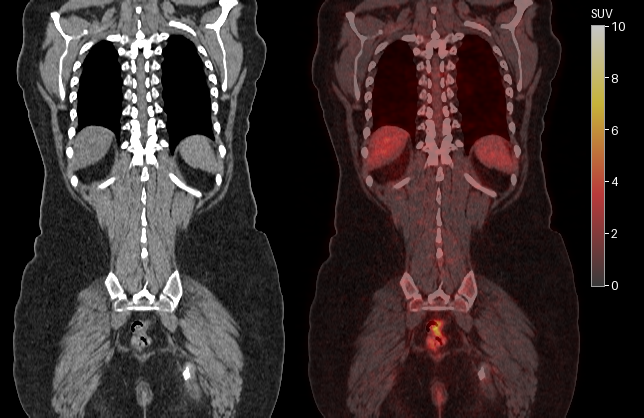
PET/CT with FDG, coronal reformat; left: CT; right: fused PET/CT.
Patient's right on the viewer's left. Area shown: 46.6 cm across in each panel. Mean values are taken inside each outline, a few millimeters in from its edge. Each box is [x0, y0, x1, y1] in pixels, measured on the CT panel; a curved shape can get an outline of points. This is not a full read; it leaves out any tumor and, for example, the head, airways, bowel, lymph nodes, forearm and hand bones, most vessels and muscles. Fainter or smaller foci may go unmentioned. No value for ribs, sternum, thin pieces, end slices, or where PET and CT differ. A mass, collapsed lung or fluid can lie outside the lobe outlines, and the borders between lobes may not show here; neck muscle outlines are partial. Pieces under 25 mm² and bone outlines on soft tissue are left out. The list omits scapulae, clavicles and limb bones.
The plane lies in the back part of the trunk.
On this slice:
Liver: [73, 126, 113, 168]; SUVmean 2.8
Left lower lobe: [161, 51, 212, 151]; SUVmean 1.0
Right lower lobe: [77, 64, 121, 136]; SUVmean 1.0
Left upper lobe: [163, 36, 201, 65]; SUVmean 1.1
Right upper lobe: [83, 41, 116, 65]; SUVmean 0.7
Spleen: [179, 135, 218, 171]; SUVmean 2.4
Left deep back muscles: [147, 156, 189, 293] and [142, 2, 160, 36]; SUVmean 0.9
Right deep back muscles: [95, 157, 141, 293] and [117, 7, 135, 42]; SUVmean 0.9
Left gluteus maximus: [183, 279, 239, 411]; SUVmean 0.7
Right gluteus maximus: [55, 281, 110, 417]; SUVmean 0.7
Left hip bone: [163, 270, 181, 306] and [182, 367, 189, 380]; SUVmean 1.9
Right hip bone: [105, 272, 122, 297]; SUVmean 1.5
Sacrum: [114, 283, 173, 310]; SUVmean 1.8
Vertebrae (parts of 16 levels): [136, 7, 140, 12] and [138, 21, 140, 29] and [136, 32, 143, 38] and [130, 34, 158, 50] and [121, 36, 127, 44] and [125, 49, 137, 61] and [144, 49, 152, 57] and [131, 60, 134, 72] and [144, 62, 148, 70] and [132, 79, 135, 87] and [145, 79, 148, 87] and [132, 94, 135, 102] and [147, 94, 150, 100] and [147, 105, 153, 115] and [130, 107, 136, 117] and [147, 118, 156, 140] and [130, 120, 132, 123] and [130, 120, 139, 141] and [127, 137, 160, 164] and [153, 156, 157, 166] and [130, 157, 133, 166] and [141, 167, 148, 179] and [141, 187, 144, 201] and [141, 210, 146, 224] and [141, 229, 144, 241] and [142, 247, 146, 256]; SUVmean 1.5
Right ribs: [107, 36, 119, 40] and [79, 43, 91, 53] and [118, 47, 124, 55] and [73, 62, 80, 70] and [122, 62, 128, 70] and [124, 75, 130, 85] and [70, 77, 77, 87] and [125, 88, 130, 98] and [69, 92, 76, 100] and [123, 105, 129, 115] and [70, 109, 75, 119] and [123, 124, 129, 128] and [68, 127, 74, 138] and [121, 142, 127, 147] and [67, 146, 71, 156] and [71, 176, 76, 185] and [100, 178, 113, 186]
Left ribs: outline 169,22 178,22 179,24 184,24 185,26 190,28 195,35 193,35 189,31 186,31 185,29 182,29 181,27 175,27 174,25 170,25 and [159, 32, 167, 40] and [197, 47, 205, 55] and [154, 47, 160, 53] and [205, 62, 211, 70] and [151, 62, 158, 70] and [150, 73, 157, 85] and [208, 75, 215, 83] and [210, 88, 216, 96] and [151, 88, 157, 96] and [212, 101, 216, 113] and [154, 103, 160, 111] and [157, 120, 163, 126] and [214, 122, 219, 132] and [160, 141, 167, 147] and [219, 144, 225, 156] and [216, 174, 220, 185] and outline 170,174 173,174 174,177 181,184 190,187 191,189 196,189 197,191 199,191 200,194 196,196 189,190 186,190 182,186 177,185
There is increased uptake at [137, 321, 144, 335] (peak SUV 6.6 in this picture).